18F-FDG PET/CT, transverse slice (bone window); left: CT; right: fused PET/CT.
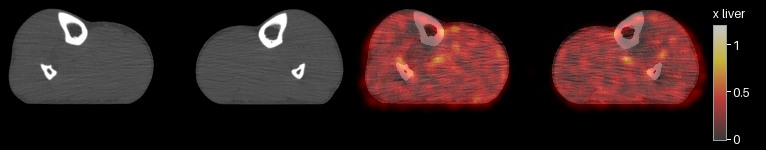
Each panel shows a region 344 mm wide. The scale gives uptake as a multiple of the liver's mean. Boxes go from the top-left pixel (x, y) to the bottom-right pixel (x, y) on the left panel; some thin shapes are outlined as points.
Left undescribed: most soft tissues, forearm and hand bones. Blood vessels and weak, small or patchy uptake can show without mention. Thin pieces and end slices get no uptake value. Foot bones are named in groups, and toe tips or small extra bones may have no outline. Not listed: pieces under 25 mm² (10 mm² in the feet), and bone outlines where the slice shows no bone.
Lower legs.
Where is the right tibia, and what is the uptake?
At (57, 11) to (88, 46); mean uptake 0.3 times the liver's.
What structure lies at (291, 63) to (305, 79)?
Left fibula.
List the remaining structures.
Right fibula: (40, 63) to (56, 79)
Left tibia: (258, 12) to (287, 49); mean uptake 0.2 times the liver's